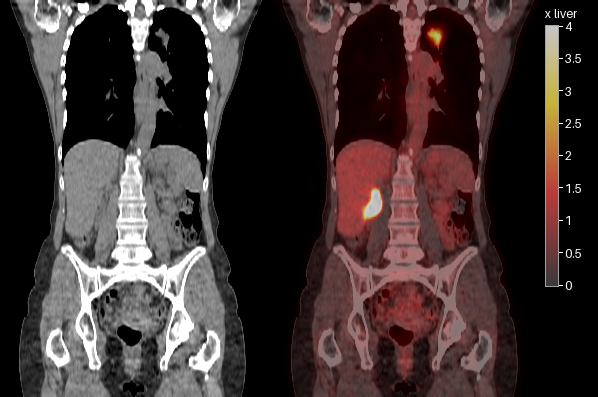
PET/CT with FDG, coronal slice; CT on the left, PET fused with CT on the right.
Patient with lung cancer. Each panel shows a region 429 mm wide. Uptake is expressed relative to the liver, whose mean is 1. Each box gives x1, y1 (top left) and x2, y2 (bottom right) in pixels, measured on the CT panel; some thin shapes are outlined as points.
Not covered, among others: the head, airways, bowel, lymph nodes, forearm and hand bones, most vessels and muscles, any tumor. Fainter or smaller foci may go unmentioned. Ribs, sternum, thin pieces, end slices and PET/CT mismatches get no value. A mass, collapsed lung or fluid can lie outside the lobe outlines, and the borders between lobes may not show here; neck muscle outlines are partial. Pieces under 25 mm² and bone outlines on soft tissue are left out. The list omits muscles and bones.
The plane lies in the middle of the trunk.
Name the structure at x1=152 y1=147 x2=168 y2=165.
Stomach with its contents, about 0.9 x liver.
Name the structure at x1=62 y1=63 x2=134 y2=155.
Lower lobe of the right lung, about 0.2 x liver.
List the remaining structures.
Left atrium: x1=138 y1=97 x2=146 y2=105
Liver: x1=64 y1=141 x2=120 y2=237; mean uptake on this slice 1.0 times the whole liver's mean
Pancreas: x1=171 y1=184 x2=181 y2=196
Upper lobe of the right lung: x1=65 y1=6 x2=132 y2=80; about 0.2 x liver
Pulmonary artery: x1=158 y1=69 x2=165 y2=74
Lower lobe of the left lung: x1=152 y1=78 x2=206 y2=174; about 0.2 x liver
Spleen: x1=168 y1=147 x2=202 y2=190; about 0.7 x liver
Aorta: x1=137 y1=109 x2=155 y2=155 and x1=145 y1=53 x2=159 y2=83; about 0.7 x liver
Upper lobe of the left lung: x1=148 y1=9 x2=208 y2=87; about 0.2 x liver
Right adrenal: x1=112 y1=169 x2=117 y2=180
A focus of increased uptake lies in the left lung field, in or next to the upper lobe of the left lung, at x1=155 y1=28 x2=170 y2=46; up to 3.8 x liver.
Further areas of uptake in the abdomen or pelvis: x1=91 y1=188 x2=110 y2=218; peak above the display maximum of 4 x liver.